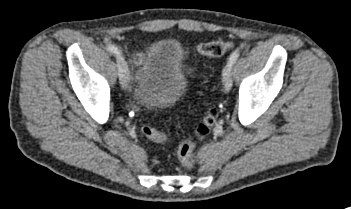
Transverse CT slice, soft-tissue window.
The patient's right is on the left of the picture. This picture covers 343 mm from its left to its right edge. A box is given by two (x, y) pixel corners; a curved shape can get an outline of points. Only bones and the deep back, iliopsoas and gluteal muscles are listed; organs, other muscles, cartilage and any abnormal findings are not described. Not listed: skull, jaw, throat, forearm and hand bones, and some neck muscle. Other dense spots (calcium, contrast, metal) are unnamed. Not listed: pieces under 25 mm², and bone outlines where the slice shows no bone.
The slice passes through the pelvis.
| Structure | Location |
|---|---|
| left ilium | (238, 46)-(287, 125) |
| right ilium | (66, 44)-(108, 122) |
| sacrum | (138, 175)-(211, 191) |
| left gluteus maximus | (218, 134)-(322, 183) |
| right gluteus maximus | outline (31, 118) (70, 130) (117, 158) (134, 175) (137, 185) (126, 185) (61, 159) (31, 133) (28, 125) |
| left gluteus medius | (257, 58)-(328, 137) |
| right gluteus medius | (21, 50)-(70, 125) and (81, 126)-(94, 136) |
| left gluteus minimus | outline (298, 54) (307, 58) (301, 86) (273, 117) (263, 119) (285, 89) (292, 60) |
| right gluteus minimus | outline (49, 46) (56, 47) (59, 52) (63, 79) (87, 116) (69, 108) (49, 79) (46, 69) (46, 49) |
| left iliopsoas | (234, 35)-(286, 77) |
| right iliopsoas | (64, 34)-(114, 79) |